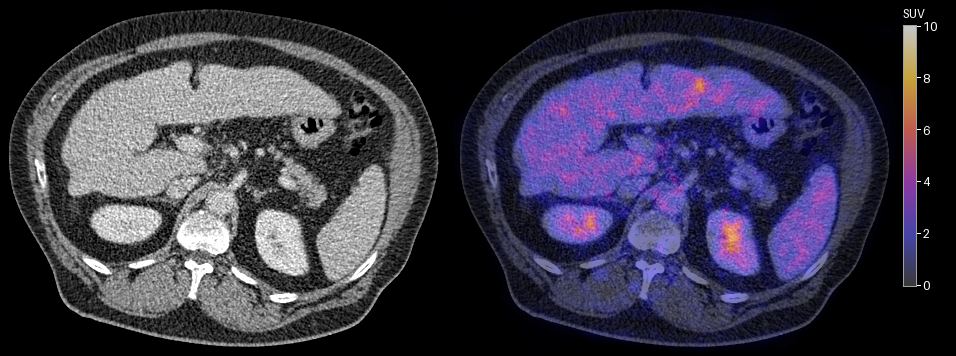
[18F]FDG PET/CT, transverse slice; CT on the left, PET fused with CT on the right.
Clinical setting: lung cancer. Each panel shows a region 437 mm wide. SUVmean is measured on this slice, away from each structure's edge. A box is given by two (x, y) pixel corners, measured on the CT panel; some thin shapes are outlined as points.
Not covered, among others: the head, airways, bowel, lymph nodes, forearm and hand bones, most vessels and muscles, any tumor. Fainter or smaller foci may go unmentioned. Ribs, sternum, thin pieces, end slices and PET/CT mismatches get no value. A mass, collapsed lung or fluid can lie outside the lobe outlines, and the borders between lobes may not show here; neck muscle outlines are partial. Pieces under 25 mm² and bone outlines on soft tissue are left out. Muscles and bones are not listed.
Abdomen.
The left adrenal gland is at (252, 187)-(273, 199). Right adrenal gland at (157, 196)-(179, 205). Left kidney, (255, 209)-(308, 274), SUVmean about 3.7, above the liver. Right kidney, (90, 204)-(160, 243), SUVmean about 3.3, above the liver. Liver, (61, 61)-(339, 197), SUVmean about 2.6 outside the focus. The pancreas is at outline (272, 149) (282, 153) (284, 158) (293, 158) (325, 187) (325, 199) (319, 205) (307, 205) (307, 196) (301, 194) (293, 177) (283, 174) (284, 161), SUVmean about 1.6, below the liver. Spleen, (317, 164)-(385, 279), SUVmean about 2.8, similar to the liver. The stomach is at (292, 113)-(334, 148), SUVmean about 2.0; in or next to it: peak SUV 4.3 in this picture. The aorta is at (206, 190)-(236, 214), SUVmean about 2.5, similar to the liver. The inferior vena cava is at (166, 175)-(197, 197), SUVmean about 1.9, below the liver. Portal and splenic vein (177, 135)-(206, 152) and (278, 175)-(296, 189): SUVmean about 1.8, below the liver.
On PET there is increased uptake at (270, 220)-(291, 262), in or next to the left kidney (peak SUV 7.6 in this picture). On PET there is increased uptake at (113, 214)-(121, 222) and (122, 212)-(145, 237), in or next to the right kidney (highest among them: peak SUV 6.7 in this picture).
Focal uptake in the liver, at (232, 77)-(256, 109): peak SUV 6.8 in this picture.